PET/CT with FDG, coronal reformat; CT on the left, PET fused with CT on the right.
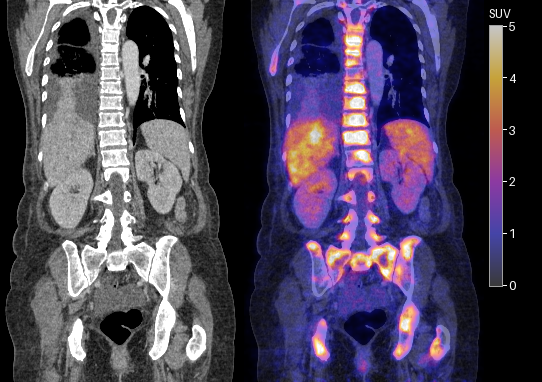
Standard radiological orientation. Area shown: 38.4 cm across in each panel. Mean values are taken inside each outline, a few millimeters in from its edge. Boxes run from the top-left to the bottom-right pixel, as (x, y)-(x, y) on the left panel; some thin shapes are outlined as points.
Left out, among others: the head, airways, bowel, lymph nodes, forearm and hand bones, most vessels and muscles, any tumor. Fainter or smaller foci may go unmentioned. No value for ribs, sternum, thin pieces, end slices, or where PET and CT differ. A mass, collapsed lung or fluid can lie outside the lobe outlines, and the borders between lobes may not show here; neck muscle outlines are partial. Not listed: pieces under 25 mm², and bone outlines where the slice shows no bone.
The plane lies in the back part of the trunk.
[{"structure": "right adrenal gland", "location": "(90, 150)-(95, 155)"}, {"structure": "left kidney", "location": "(135, 149)-(181, 212)", "uptake": "SUVmean about 1.9, below the liver"}, {"structure": "right kidney", "location": "(49, 168)-(93, 227)", "uptake": "SUVmean about 2.0, below the liver"}, {"structure": "liver", "location": "(42, 118)-(93, 187)", "uptake": "SUVmean about 3.1"}, {"structure": "left lower lobe", "location": "(133, 59)-(184, 143) and (139, 47)-(147, 67)", "uptake": "SUVmean about 0.5, well below the liver"}, {"structure": "right lower lobe", "location": "(68, 56)-(92, 70) and (72, 48)-(76, 59) and (60, 62)-(62, 66)"}, {"structure": "left upper lobe", "location": "(127, 6)-(176, 76)", "uptake": "SUVmean about 0.4, well below the liver"}, {"structure": "right upper lobe", "location": "(62, 20)-(87, 41) and (74, 41)-(78, 43) and (80, 39)-(84, 43)"}, {"structure": "spleen", "location": "(141, 119)-(189, 179)", "uptake": "SUVmean about 2.9, similar to the liver"}, {"structure": "aorta", "location": "(122, 39)-(140, 105)", "uptake": "SUVmean about 1.2, well below the liver"}, {"structure": "left gluteus maximus", "location": "(191, 276)-(211, 324)", "uptake": "SUVmean about 0.4"}, {"structure": "right gluteus maximus", "location": "(31, 275)-(61, 381)", "uptake": "SUVmean about 0.5"}, {"structure": "left gluteus medius", "location": "(171, 244)-(191, 302) and (194, 314)-(198, 319)", "uptake": "SUVmean about 0.5"}, {"structure": "right gluteus medius", "location": "(47, 246)-(67, 297)", "uptake": "SUVmean about 0.6"}, {"structure": "left psoas", "location": "outline (131, 165) (135, 184) (142, 199) (143, 218) (139, 216) (138, 206) (136, 205) (135, 191) (131, 179)"}, {"structure": "right psoas", "location": "(96, 161)-(100, 192)"}, {"structure": "left ilium, acetabulum and ischium", "location": "(149, 236)-(176, 358)", "uptake": "SUVmean about 2.9"}, {"structure": "right ilium", "location": "(62, 241)-(87, 296)", "uptake": "SUVmean about 1.6"}, {"structure": "right hip bone", "location": "(67, 318)-(84, 360)", "uptake": "SUVmean about 3.5"}, {"structure": "sacrum", "location": "(81, 243)-(154, 283)", "uptake": "SUVmean about 3.6"}, {"structure": "left femur", "location": "(186, 324)-(205, 359)", "uptake": "SUVmean about 2.1"}, {"structure": "left scapula", "location": "outline (169, 0) (182, 0) (185, 11) (190, 16) (195, 54) (195, 66) (193, 69) (191, 51) (182, 18) (177, 8) (168, 2)", "uptake": "SUVmean about 1.0"}, {"structure": "right scapula", "location": "outline (49, 0) (68, 0) (69, 2) (55, 3) (48, 10) (42, 32) (34, 48) (31, 72) (28, 75) (26, 72) (27, 56) (43, 27)"}, {"structure": "vertebrae (parts of 16 levels)", "location": "(108, 0)-(116, 2) and (93, 0)-(131, 11) and (101, 11)-(120, 28) and (102, 29)-(118, 42) and (101, 43)-(117, 51) and (101, 53)-(118, 64) and (101, 67)-(118, 78) and (100, 81)-(121, 92) and (100, 96)-(121, 108) and (98, 112)-(123, 126) and (99, 130)-(125, 146) and (101, 149)-(128, 165) and (104, 168)-(128, 180) and (94, 191)-(110, 202) and (124, 192)-(130, 200) and (99, 209)-(112, 231) and (121, 209)-(134, 227) and (93, 219)-(97, 222) and (95, 226)-(109, 242) and (121, 228)-(141, 240)", "uptake": "SUVmean about 3.4 away from the foci"}, {"structure": "right ribs", "location": "outline (83, 1) (88, 2) (88, 5) (80, 5) (79, 7) (74, 7) (63, 15) (63, 12) (68, 6) and (94, 11)-(100, 19) and (51, 21)-(59, 31) and (46, 41)-(51, 50) and (43, 58)-(48, 65) and (42, 74)-(46, 85) and (42, 91)-(45, 100) and (42, 114)-(45, 127) and (38, 152)-(41, 160)"}, {"structure": "left ribs", "location": "(130, 2)-(140, 7) and (155, 8)-(168, 18) and (121, 14)-(124, 22) and (169, 24)-(175, 33) and (174, 41)-(178, 50) and (174, 54)-(179, 62) and (177, 69)-(181, 78) and (177, 88)-(181, 97) and (180, 108)-(184, 120) and (189, 142)-(193, 152)"}]
There is a focus of increased uptake in the spine (peak over SUV 5, where the scale ends), at (102, 84)-(119, 92). There is a focus of increased uptake in the spine (peak over SUV 5, where the scale ends), at (106, 98)-(119, 107). There is a focus of increased uptake in the spine (peak over SUV 5, where the scale ends), at (100, 131)-(121, 142). Focal uptake in the spine, at (104, 114)-(120, 124): peak over SUV 5, where the scale ends.